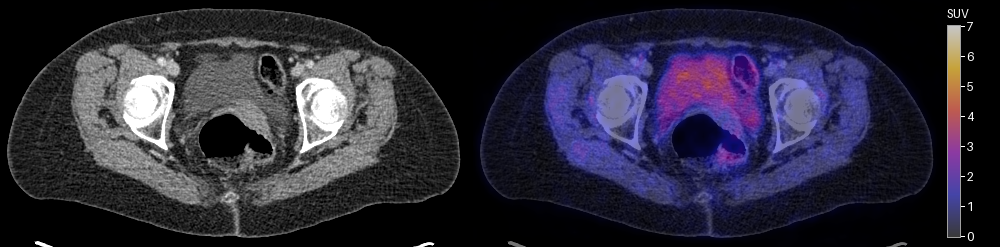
PET/CT with FDG, axial slice; left: CT; right: fused PET/CT.
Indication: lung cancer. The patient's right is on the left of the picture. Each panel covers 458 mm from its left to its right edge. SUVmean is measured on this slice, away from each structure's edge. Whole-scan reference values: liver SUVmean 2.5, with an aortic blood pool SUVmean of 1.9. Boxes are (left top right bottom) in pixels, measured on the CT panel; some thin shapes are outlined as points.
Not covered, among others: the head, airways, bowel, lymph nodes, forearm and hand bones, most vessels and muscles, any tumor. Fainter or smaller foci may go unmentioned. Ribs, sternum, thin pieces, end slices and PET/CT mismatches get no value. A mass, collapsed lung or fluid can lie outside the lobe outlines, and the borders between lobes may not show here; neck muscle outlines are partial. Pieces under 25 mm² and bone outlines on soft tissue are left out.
Pelvic level.
Urinary bladder (185 53 284 108): peak SUV 4.1 in this picture. Left external iliac or femoral artery: (305 59 313 67). Right external iliac or femoral artery: (157 57 166 65). Left external iliac or femoral vein at (291 63 304 76). Right external iliac or femoral vein at (165 60 179 75). Left gluteus maximus, outline 370,139 379,139 378,155 370,164 353,168 289,198 260,201 257,196 263,185 290,176 333,152, SUVmean 0.9. The right gluteus maximus is at outline 88,132 129,143 157,162 190,177 204,191 204,201 193,204 171,198 135,176 100,164 86,147, SUVmean 1.1. Left gluteus medius (351 79 392 141): SUVmean 1.1. Right gluteus medius, (73 72 112 135), SUVmean 1.4. Left gluteus minimus at outline 360,76 366,77 367,80 366,104 352,127 345,131 345,122 353,113 359,98. Right gluteus minimus, outline 106,72 110,74 113,99 127,128 122,127 113,118 103,102 102,80, SUVmean 1.0. The left iliopsoas is at (308 54 349 78), SUVmean 0.9. Right iliopsoas, (120 49 161 73), SUVmean 0.9. The left ilium and acetabulum are at (296 79 344 153), SUVmean 0.8. The right ilium and acetabulum are at (125 76 173 148), SUVmean 0.9. The coccyx or lowest sacrum is at (225 193 235 201). Left femur (311 88 346 122): SUVmean 0.5. Right femur, (123 87 155 117), SUVmean 0.6.